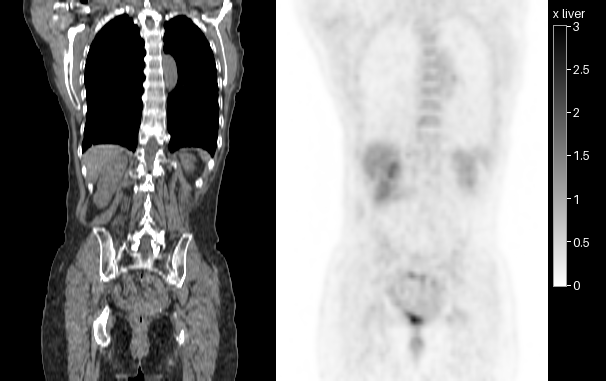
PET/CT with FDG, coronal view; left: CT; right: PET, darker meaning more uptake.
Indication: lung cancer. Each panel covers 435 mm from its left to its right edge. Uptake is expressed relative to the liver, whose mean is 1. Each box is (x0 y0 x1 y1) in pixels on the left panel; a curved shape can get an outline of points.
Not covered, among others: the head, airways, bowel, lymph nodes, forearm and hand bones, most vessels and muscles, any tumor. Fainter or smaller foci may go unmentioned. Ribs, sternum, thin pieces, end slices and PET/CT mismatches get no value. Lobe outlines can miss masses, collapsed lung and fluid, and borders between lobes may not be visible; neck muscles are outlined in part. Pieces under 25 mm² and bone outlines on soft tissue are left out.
The plane lies in the back part of the trunk.
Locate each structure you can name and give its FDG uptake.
Left kidney: (181 153 191 168). Right kidney: (94 159 116 205). Liver, (84 147 122 180), mean uptake on this slice 1.1 times the whole liver's mean. The lower lobe of the left lung is at (167 66 218 155), about 0.3 x liver. Lower lobe of the right lung, (83 59 143 152), about 0.3 x liver. Upper lobe of the left lung, (164 16 215 74), about 0.2 x liver. Upper lobe of the right lung (84 16 145 90): about 0.2 x liver. Spleen at (200 153 207 158). Aorta, (163 56 177 90), about 0.7 x liver. Left paraspinal muscles (153 172 185 236) and (151 0 165 11): about 0.3 x liver. Right paraspinal muscles, (114 190 143 233) and (126 0 142 11), about 0.3 x liver. Left gluteus maximus, (185 265 218 380), about 0.3 x liver. The right gluteus maximus is at (64 269 88 380), about 0.3 x liver. Left gluteus medius, (187 240 201 280), about 0.3 x liver. The right gluteus medius is at (77 234 98 283), about 0.3 x liver. Left iliac bone (169 234 191 286): about 0.5 x liver. Left ischium at (176 331 183 343). The right iliac bone is at (93 228 115 280), about 0.5 x liver. Right pelvic bone (94 306 109 346): about 0.3 x liver. The sacrum is at (114 240 171 280) and (132 240 139 249), about 0.5 x liver. Right clavicle at (70 3 88 15). The right humerus is at (53 16 57 18). Left scapula at outline 224,0 228,0 230,8 219,22 218,33 221,37 225,59 226,83 223,83 225,77 224,59 216,28 209,21 204,21 204,16 205,19 218,18. Right scapula outline 67,25 84,25 83,30 75,34 72,44 71,83 79,108 76,108 70,99 64,74 64,50 69,49 and (54 3 68 11): about 0.3 x liver. The vertebrae (parts of 16 levels) are at (144 0 149 8) and (126 6 133 15) and (139 9 157 18) and (140 16 151 33) and (153 16 160 30) and (145 31 161 46) and (146 47 161 58) and (146 59 161 71) and (145 72 163 83) and (143 84 164 99) and (142 100 165 115) and (141 116 164 133) and (140 131 165 143) and (137 150 143 158) and (153 150 165 174) and (129 166 142 177) and (159 166 164 174) and (143 175 153 189) and (134 184 136 193) and (145 197 150 208) and (140 209 151 224) and outline 145,222 150,225 153,231 157,231 157,233 160,234 159,239 154,239 148,230 144,230 140,236 133,239 135,231 141,231, about 0.8 x liver. The right ribs are at outline 117,9 123,9 123,11 120,12 120,15 114,15 113,18 109,18 108,21 105,21 104,24 102,24 101,27 96,30 99,22 101,22 102,19 105,18 105,16 110,16 111,12 116,12 and (133 19 138 24) and (84 47 88 55) and (80 62 84 71) and (80 75 83 83) and (82 91 85 99) and (83 103 85 115) and (80 125 83 133) and (78 147 80 155) and (83 166 85 174) and (88 184 91 193). The left ribs are at (165 12 173 18) and (194 19 205 30) and (161 28 163 33) and (211 41 215 52) and (216 62 220 71) and (218 78 221 90) and (219 97 221 108) and (220 116 222 127) and (166 134 169 140) and (218 137 221 146) and (209 159 213 168) and (197 178 202 186).
There is increased uptake outside the named organs at (135 315 143 321) (up to 2.7 x liver).